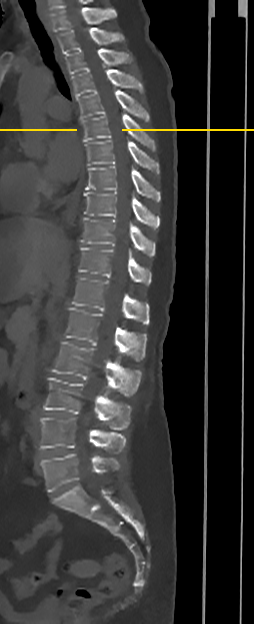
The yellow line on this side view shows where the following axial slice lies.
The line crosses the T6 vertebral body.
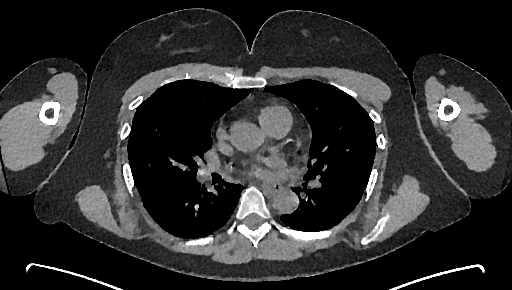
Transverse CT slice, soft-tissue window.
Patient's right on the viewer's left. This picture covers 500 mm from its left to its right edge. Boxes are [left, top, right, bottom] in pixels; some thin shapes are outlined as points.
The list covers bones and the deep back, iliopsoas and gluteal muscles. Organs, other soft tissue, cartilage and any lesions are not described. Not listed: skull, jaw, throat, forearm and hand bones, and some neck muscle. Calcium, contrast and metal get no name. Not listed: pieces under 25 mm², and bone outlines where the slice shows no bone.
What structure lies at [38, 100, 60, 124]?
Right humerus.
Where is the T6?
At [237, 188, 268, 219] and [237, 225, 270, 245].
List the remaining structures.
Right rib 6: [123, 163, 133, 191]
Left rib 5: [377, 134, 385, 148]
Left humerus: [439, 97, 460, 121]
Right rib 5: [121, 123, 130, 137]
Left rib 4: [369, 111, 380, 122]
Right rib 4: [129, 97, 142, 108]
Left rib 7: outline 273,221 292,231 330,231 330,234 314,239 296,239 282,232
Right rib 7: [186, 237, 216, 244]
Right rib 3: [163, 80, 173, 83]
Left rib 3: [331, 83, 356, 96]
Left rib 6: [366, 169, 376, 199]
Left scapula: [362, 217, 387, 244]
Left paraspinal muscles: [260, 234, 297, 257]
Right paraspinal muscles: [217, 234, 250, 257]
Sternum: [232, 76, 266, 87]